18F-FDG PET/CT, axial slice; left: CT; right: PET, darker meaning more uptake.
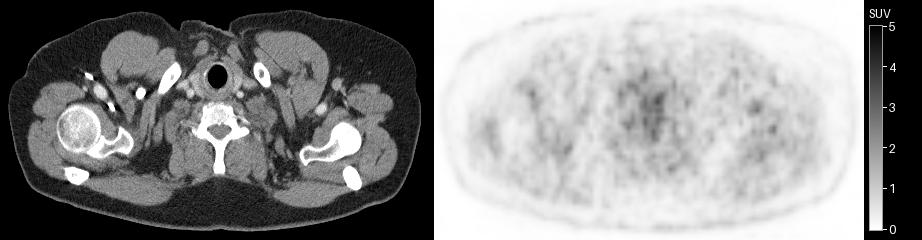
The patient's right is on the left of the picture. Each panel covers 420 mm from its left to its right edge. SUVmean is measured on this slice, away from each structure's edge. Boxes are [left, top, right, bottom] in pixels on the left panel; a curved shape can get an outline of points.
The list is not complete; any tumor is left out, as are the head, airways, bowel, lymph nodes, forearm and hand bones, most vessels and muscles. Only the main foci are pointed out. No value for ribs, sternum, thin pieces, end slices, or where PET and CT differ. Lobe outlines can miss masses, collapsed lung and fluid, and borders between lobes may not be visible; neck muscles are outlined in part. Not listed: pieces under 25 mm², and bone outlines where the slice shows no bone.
Lower neck.
[{"structure": "left thyroid lobe", "location": "[232, 72, 242, 92]"}, {"structure": "right thyroid lobe", "location": "[189, 73, 200, 93]"}, {"structure": "left deep back muscles (part)", "location": "[227, 142, 251, 175]", "uptake": "SUVmean 1.4"}, {"structure": "right deep back muscles (part)", "location": "[184, 142, 209, 170]", "uptake": "SUVmean 1.0"}, {"structure": "left clavicle", "location": "[253, 62, 270, 86]"}, {"structure": "right clavicle", "location": "[158, 63, 181, 94]", "uptake": "SUVmean 0.8"}, {"structure": "right humerus", "location": "[57, 105, 102, 153]", "uptake": "SUVmean 0.5"}, {"structure": "left scapula", "location": "[300, 122, 361, 189]", "uptake": "SUVmean 1.3"}, {"structure": "right scapula", "location": "[85, 127, 133, 158] and [64, 167, 88, 184]", "uptake": "SUVmean 1.2"}, {"structure": "cervical vertebra", "location": "outline 218,105 231,108 235,124 248,129 248,133 226,142 222,154 223,171 213,170 215,146 208,139 192,133 192,128 181,122 188,120 199,125 204,106 211,109", "uptake": "SUVmean 2.3"}]